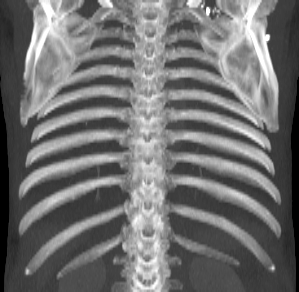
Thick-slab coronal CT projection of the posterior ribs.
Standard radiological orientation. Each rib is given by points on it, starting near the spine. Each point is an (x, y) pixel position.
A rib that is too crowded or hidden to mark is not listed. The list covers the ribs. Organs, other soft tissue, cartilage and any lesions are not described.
Right rib 1: (120, 6) (100, 11)
Right rib 2: (120, 17)
Right rib 3: (121, 34) (100, 36)
Right rib 4: (120, 52) (99, 52)
Right rib 5: (119, 71) (99, 70) (77, 77)
Right rib 6: (119, 90) (98, 90) (77, 95)
Right rib 7: (118, 113) (97, 113) (76, 117)
Right rib 8: (118, 135) (97, 135) (76, 139)
Right rib 9: (118, 158) (97, 159) (76, 165)
Right rib 10: (118, 180) (97, 182) (76, 191)
Right rib 11: (118, 210) (97, 220) (77, 229)
Right rib 12: (118, 239) (97, 252) (75, 263)
Left rib 1: (179, 7) (199, 10)
Left rib 2: (179, 17) (199, 22)
Left rib 3: (179, 35)
Left rib 4: (179, 52) (199, 55)
Left rib 5: (178, 73) (198, 74) (219, 81)
Left rib 6: (177, 94) (198, 94) (218, 100)
Left rib 7: (176, 114) (197, 115) (218, 120)
Left rib 8: (176, 135) (197, 137) (218, 143)
Left rib 9: (176, 156) (197, 159) (218, 165)
Left rib 10: (176, 180) (197, 183) (218, 191)
Left rib 11: (177, 209) (197, 215) (218, 222)
Left rib 12: (176, 238) (197, 247) (217, 255)